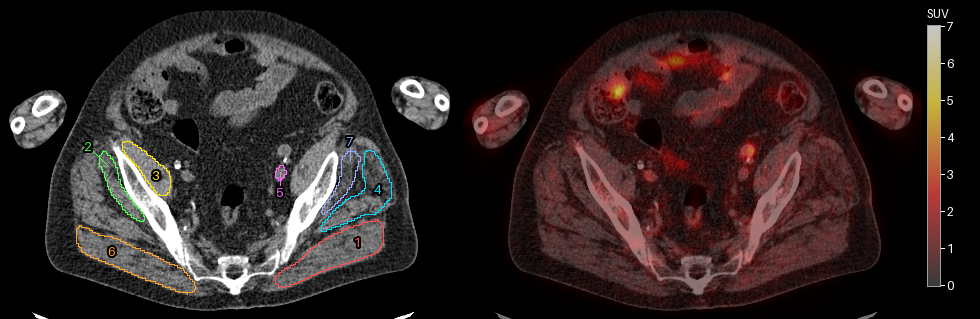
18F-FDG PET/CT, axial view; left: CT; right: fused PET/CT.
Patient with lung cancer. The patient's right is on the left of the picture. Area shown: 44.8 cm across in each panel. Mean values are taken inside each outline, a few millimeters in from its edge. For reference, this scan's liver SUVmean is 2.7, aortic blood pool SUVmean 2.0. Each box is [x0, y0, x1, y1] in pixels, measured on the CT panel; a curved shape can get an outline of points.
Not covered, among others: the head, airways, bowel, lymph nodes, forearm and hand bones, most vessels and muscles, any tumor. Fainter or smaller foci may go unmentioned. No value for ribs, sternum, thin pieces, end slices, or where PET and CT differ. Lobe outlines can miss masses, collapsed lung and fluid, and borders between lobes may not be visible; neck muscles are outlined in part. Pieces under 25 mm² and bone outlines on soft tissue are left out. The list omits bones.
The slice passes through the pelvis.
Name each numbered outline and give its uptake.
1: left gluteus maximus, SUVmean 0.8
2: right gluteus minimus, SUVmean 0.6
3: right iliopsoas, SUVmean 0.7
4: left gluteus medius, SUVmean 0.8
5: left iliac vein
6: right gluteus maximus, SUVmean 0.6
7: left gluteus minimus, SUVmean 0.8
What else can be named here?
Left iliac artery: [278, 144, 290, 163]
Right iliac artery: [175, 161, 180, 167]
Right iliac vein: [181, 170, 192, 181]
Right gluteus medius: [71, 158, 147, 238]; SUVmean 0.8
Left iliopsoas: [291, 133, 335, 192]; SUVmean 1.0
Further areas of uptake in the abdomen or pelvis: [150, 86, 160, 96]; peak SUV 5.6 in this picture.